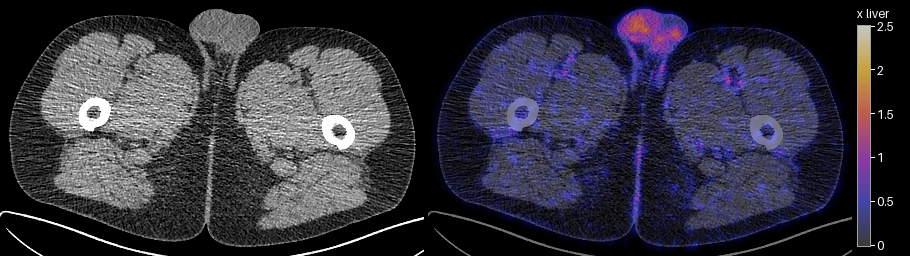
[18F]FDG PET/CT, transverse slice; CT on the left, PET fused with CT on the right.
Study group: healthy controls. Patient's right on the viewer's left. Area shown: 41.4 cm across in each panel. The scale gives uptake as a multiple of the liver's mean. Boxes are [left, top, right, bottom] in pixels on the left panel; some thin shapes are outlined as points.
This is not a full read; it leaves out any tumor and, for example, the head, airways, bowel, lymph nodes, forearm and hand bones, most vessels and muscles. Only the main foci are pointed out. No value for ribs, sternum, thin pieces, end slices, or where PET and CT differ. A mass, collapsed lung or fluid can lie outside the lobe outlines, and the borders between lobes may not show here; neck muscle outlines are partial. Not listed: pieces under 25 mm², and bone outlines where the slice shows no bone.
Upper thighs.
[{"structure": "left gluteus maximus", "location": "[270, 157, 361, 223]", "uptake": "about 0.2 x liver"}, {"structure": "right gluteus maximus", "location": "[64, 143, 149, 203]", "uptake": "about 0.2 x liver"}, {"structure": "left femur", "location": "[321, 114, 354, 149]", "uptake": "about 0.3 x liver"}, {"structure": "right femur", "location": "[78, 97, 110, 130]", "uptake": "about 0.3 x liver"}]